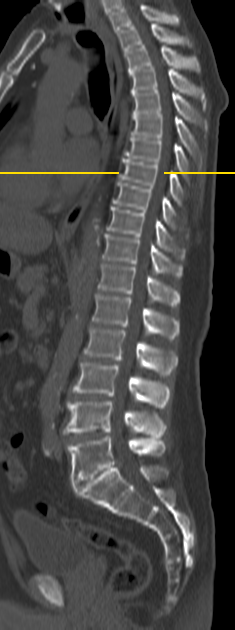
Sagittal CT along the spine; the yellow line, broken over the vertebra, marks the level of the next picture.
The slice is at T8.
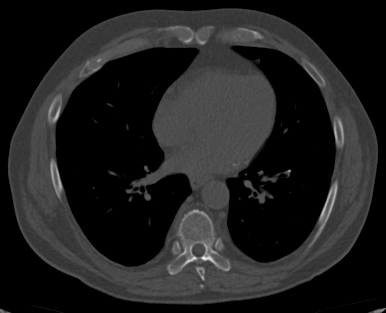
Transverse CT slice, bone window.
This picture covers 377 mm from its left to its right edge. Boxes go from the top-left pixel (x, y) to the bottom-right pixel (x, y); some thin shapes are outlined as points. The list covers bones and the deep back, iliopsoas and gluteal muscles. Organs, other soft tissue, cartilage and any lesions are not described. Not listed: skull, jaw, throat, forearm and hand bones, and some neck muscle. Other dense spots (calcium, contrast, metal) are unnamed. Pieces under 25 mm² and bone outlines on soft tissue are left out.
| Structure | Location |
|---|---|
| part of T7 | (196, 267) to (203, 280) |
| T8 vertebra | (169, 210) to (229, 274) |
| left 6th rib | (303, 61) to (325, 87) |
| left 7th rib | (333, 118) to (343, 147) |
| left 8th rib | outline (335, 182) (337, 186) (328, 218) (320, 234) (307, 249) (320, 227) (318, 221) (321, 211) (330, 188) and (215, 239) to (222, 250) |
| right 6th rib | (79, 66) to (91, 77) |
| right 7th rib | (49, 95) to (61, 124) |
| right 8th rib | (50, 159) to (61, 200) and (173, 242) to (180, 254) |
| sternum | (180, 29) to (207, 43) |
| left deep back muscles | (206, 267) to (249, 287) |
| right deep back muscles | (150, 268) to (197, 291) |